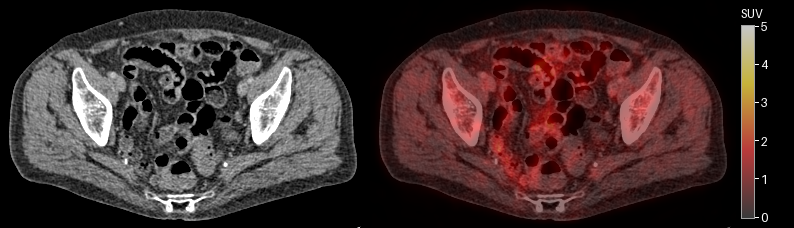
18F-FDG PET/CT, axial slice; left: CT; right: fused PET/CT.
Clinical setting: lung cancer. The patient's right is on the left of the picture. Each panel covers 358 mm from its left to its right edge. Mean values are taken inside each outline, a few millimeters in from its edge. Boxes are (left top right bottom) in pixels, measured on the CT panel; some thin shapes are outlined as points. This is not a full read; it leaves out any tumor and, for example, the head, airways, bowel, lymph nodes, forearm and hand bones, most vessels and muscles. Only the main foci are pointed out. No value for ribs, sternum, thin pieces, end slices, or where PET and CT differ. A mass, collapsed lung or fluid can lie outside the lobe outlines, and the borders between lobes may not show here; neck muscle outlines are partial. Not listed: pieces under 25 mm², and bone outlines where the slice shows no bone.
The slice passes through the pelvis.
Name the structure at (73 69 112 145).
Right iliac bone, mean SUV 1.3.
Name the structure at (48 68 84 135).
Right gluteus minimus, mean SUV 0.8.
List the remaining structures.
Sacrum: (146 192 211 211)
Left gluteus medius: (273 73 335 155); mean SUV 0.8
Left gluteus minimus: outline 299,70 309,73 306,112 291,131 276,137 295,100; mean SUV 0.7
Right gluteus medius: (27 73 63 144); mean SUV 0.8
Left external iliac vein: (238 81 247 95)
Right external iliac artery: (108 71 117 78)
Right gluteus maximus: outline 27,125 48,147 84,159 117,176 150,203 133,203 100,187 34,164 24,149; mean SUV 0.6
Left iliopsoas muscle: outline 288,51 295,53 294,60 282,67 274,81 257,97 248,97 248,81 271,67; mean SUV 0.9
Left iliac bone: (251 67 291 143); mean SUV 1.3
Right iliopsoas muscle: outline 70,55 80,56 114,82 114,98 105,98 84,71 68,61; mean SUV 0.8
Right external iliac vein: (115 76 126 90)
Left gluteus maximus: outline 330,139 334,139 337,147 337,161 324,171 278,181 240,198 228,200 222,197 222,192 231,182 255,172 268,162 314,152; mean SUV 0.5